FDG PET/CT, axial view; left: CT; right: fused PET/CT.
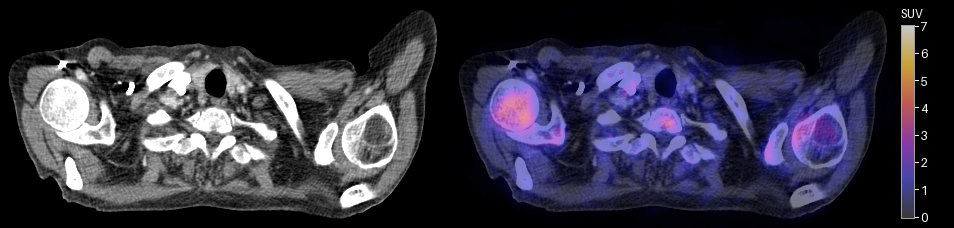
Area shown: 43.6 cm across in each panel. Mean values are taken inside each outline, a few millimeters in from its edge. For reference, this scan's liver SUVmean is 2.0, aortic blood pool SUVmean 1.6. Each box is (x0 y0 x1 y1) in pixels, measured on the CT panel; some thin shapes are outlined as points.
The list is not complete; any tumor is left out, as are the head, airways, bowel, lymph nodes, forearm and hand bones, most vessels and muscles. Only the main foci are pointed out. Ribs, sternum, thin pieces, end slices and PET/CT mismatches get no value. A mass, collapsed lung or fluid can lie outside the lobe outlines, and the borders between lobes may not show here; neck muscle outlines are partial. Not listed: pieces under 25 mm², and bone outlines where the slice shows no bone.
Lower neck and top of the chest.
| Structure | Location | Uptake |
|---|---|---|
| left thyroid lobe | (224 68 240 95) | - |
| right thyroid lobe | (192 67 211 92) | - |
| left deep back muscles | (214 156 241 184) | SUVmean about 0.9 |
| right deep back muscles | (173 151 203 183) | SUVmean about 0.7 |
| left clavicle | outline 267,80 276,82 290,96 298,117 299,137 267,88 | SUVmean about 1.2 |
| right clavicle | (146 62 187 92) | SUVmean about 1.6 |
| left humerus | (341 104 397 168) | SUVmean about 1.7 |
| right humerus | (40 79 88 131) | SUVmean about 2.8 |
| left scapula | (313 124 351 167) and (340 184 374 207) | SUVmean about 1.1 |
| right scapula | (56 104 114 144) and (65 157 82 189) | SUVmean about 1.7 |
| vertebrae (parts of two levels) | (196 108 230 132) and (176 134 204 153) and (222 136 235 144) and (199 142 207 153) and (213 142 230 160) and (231 147 249 163) | SUVmean about 2.3 |
| right ribs | (148 111 169 123) and (145 134 185 150) | - |
| left ribs | (252 124 275 140) and (245 145 263 158) | - |